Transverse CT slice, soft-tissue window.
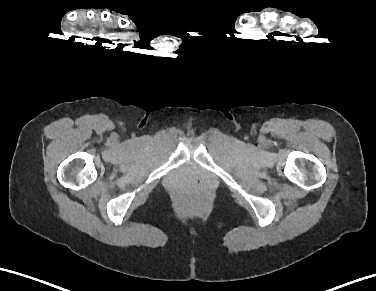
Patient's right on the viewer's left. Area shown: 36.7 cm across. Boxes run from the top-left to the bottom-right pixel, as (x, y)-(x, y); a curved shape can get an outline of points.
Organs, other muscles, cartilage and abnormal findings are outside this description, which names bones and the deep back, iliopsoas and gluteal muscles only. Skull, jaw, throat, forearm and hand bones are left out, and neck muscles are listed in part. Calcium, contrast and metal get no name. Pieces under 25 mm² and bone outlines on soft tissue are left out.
The slice passes through the pelvis.
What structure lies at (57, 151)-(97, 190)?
Right femur.
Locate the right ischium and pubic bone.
Outline (180, 142) (185, 143) (190, 151) (188, 159) (144, 185) (134, 195) (122, 221) (114, 224) (106, 210) (109, 200) (133, 192) (142, 185) (151, 172) (171, 158).
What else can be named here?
Left ischium and pubic bone: outline (200, 142) (205, 145) (211, 159) (243, 191) (273, 203) (273, 221) (261, 227) (254, 209) (236, 190) (213, 171) (194, 161) (192, 152)
Left gluteus maximus: outline (320, 197) (326, 197) (321, 216) (295, 236) (272, 245) (239, 251) (228, 246) (228, 235) (234, 230) (272, 226) (288, 213)
Left iliopsoas: (279, 150)-(286, 159)
Right gluteus maximus: outline (56, 190) (105, 223) (150, 227) (158, 230) (164, 240) (158, 245) (120, 245) (86, 233) (60, 216) (54, 203)
Left femur: (283, 151)-(326, 190)